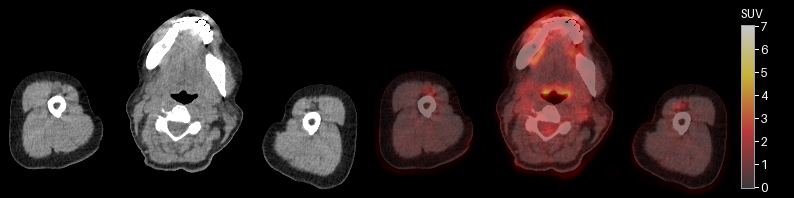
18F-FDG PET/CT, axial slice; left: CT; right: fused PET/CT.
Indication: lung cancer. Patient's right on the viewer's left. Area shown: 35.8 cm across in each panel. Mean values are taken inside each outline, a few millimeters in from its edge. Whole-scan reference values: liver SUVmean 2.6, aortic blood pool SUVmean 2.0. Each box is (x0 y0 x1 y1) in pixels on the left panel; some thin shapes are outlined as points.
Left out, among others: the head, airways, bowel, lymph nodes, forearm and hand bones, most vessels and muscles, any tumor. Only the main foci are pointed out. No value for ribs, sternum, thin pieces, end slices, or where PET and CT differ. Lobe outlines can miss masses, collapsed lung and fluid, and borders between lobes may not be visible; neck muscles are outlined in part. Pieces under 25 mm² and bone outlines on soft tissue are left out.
Level of the middle cervical spine.
[{"structure": "left humerus", "location": "(303 112 320 133)", "uptake": "SUVmean 0.6"}, {"structure": "right humerus", "location": "(48 95 65 116)", "uptake": "SUVmean 0.6"}, {"structure": "cervical vertebrae (parts of two levels)", "location": "(172 105 188 119) and (168 113 175 119) and (156 117 169 134) and (192 123 198 132) and (188 124 195 131)"}]
There is a focus of increased uptake at the level of the middle of the neck, near the midline, in front of the spine (peak SUV 4.5 in this picture), at (173 90 178 94). Focal uptake at the level of the middle of the neck, left of the midline, in front of the spine, at (191 91 199 96): peak SUV 4.0 in this picture.